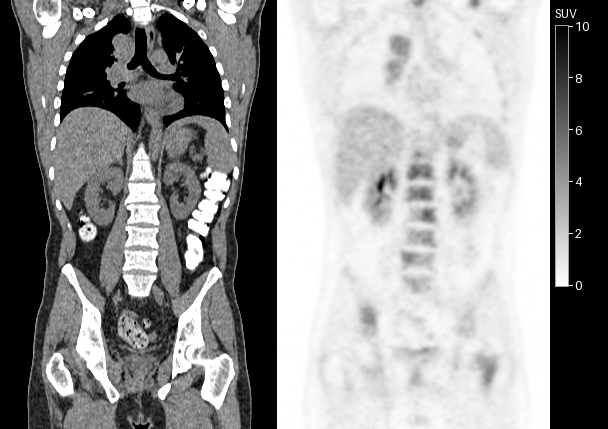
PET/CT with FDG, coronal reformat; left: CT; right: PET, darker meaning more uptake.
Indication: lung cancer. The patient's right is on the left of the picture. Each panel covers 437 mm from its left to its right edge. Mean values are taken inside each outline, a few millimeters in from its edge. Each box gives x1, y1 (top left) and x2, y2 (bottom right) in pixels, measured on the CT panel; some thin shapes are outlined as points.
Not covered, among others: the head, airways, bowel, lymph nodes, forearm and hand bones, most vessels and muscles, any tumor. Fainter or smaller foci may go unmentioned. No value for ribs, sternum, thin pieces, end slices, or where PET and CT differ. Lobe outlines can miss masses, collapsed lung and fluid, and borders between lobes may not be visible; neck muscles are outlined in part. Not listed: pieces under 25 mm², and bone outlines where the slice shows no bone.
The plane lies in the middle of the trunk.
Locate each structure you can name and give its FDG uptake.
Right adrenal at x1=118 y1=157 x2=121 y2=164. Left kidney x1=164 y1=161 x2=199 y2=218: mean SUV 3.1. Right kidney x1=84 y1=167 x2=123 y2=224: mean SUV 3.4. Liver x1=53 y1=107 x2=129 y2=209: mean SUV 2.2. The lower lobe of the left lung is at x1=163 y1=86 x2=226 y2=128, mean SUV 0.7. The lower lobe of the right lung is at x1=60 y1=84 x2=139 y2=128, mean SUV 0.8. Middle lobe of the right lung at x1=65 y1=77 x2=111 y2=89. Upper lobe of the left lung x1=156 y1=15 x2=221 y2=93: mean SUV 0.5. Upper lobe of the right lung x1=65 y1=15 x2=129 y2=78: mean SUV 0.6. Spleen x1=173 y1=116 x2=231 y2=171: mean SUV 1.9. The stomach with its contents is at x1=164 y1=127 x2=193 y2=154, mean SUV 2.5. Left atrium, x1=131 y1=82 x2=161 y2=102, mean SUV 1.6. The aorta is at x1=148 y1=118 x2=161 y2=160 and x1=152 y1=51 x2=167 y2=63, mean SUV 1.8. Left iliac vein at x1=152 y1=285 x2=163 y2=301. The pulmonary artery is at x1=158 y1=64 x2=173 y2=74 and x1=116 y1=73 x2=134 y2=81, mean SUV 1.6. Left gluteus medius, x1=208 y1=281 x2=232 y2=349, mean SUV 0.8. Right gluteus medius x1=48 y1=275 x2=73 y2=353: mean SUV 0.7. Left gluteus minimus x1=200 y1=298 x2=217 y2=349: mean SUV 0.8. The right gluteus minimus is at outline 76,300 78,300 81,311 78,334 76,335 74,346 71,349 65,349 73,327, mean SUV 0.9. Left iliopsoas muscle, outline 158,193 165,204 165,209 167,210 167,216 168,220 170,221 171,233 179,262 179,284 177,290 178,295 181,296 185,293 185,290 195,280 197,275 206,274 206,278 202,286 196,292 193,301 181,314 175,312 172,306 172,296 169,293 168,288 163,284 159,271 158,257 160,244 158,239 158,230 161,226 161,221 159,218 159,208 162,200 159,198, mean SUV 0.8. Right psoas muscle x1=99 y1=199 x2=126 y2=287: mean SUV 0.8. Right iliopsoas muscle, x1=75 y1=270 x2=103 y2=308, mean SUV 0.8. The left iliac bone and acetabulum are at outline 214,266 220,272 220,276 203,294 199,305 199,331 203,344 187,350 186,353 191,360 190,366 182,372 177,372 172,377 173,352 180,315 196,299 211,268, mean SUV 1.5. Left ischiopubic ramus and ischium, x1=157 y1=384 x2=170 y2=398, mean SUV 1.2. Right iliac bone, acetabulum and ischium, outline 65,264 71,266 82,293 99,313 99,334 104,352 104,370 109,383 118,393 118,398 114,402 110,402 102,382 94,376 87,366 86,360 77,349 77,337 81,327 83,309 77,290 62,271, mean SUV 1.4 away from the focus. Left clavicle at x1=183 y1=0 x2=193 y2=8. Right clavicle, x1=83 y1=7 x2=93 y2=18, mean SUV 1.1. Left femur, x1=185 y1=345 x2=233 y2=409, mean SUV 1.0 outside the focus. Right femur, x1=46 y1=352 x2=72 y2=394, mean SUV 0.6. Left humerus x1=216 y1=0 x2=243 y2=12: mean SUV 0.5. Right humerus x1=33 y1=0 x2=60 y2=25: mean SUV 0.5. Left scapula x1=218 y1=7 x2=234 y2=23 and x1=197 y1=0 x2=204 y2=10: mean SUV 1.9 outside the focus. Right scapula x1=43 y1=21 x2=59 y2=38 and x1=73 y1=7 x2=82 y2=20 and x1=42 y1=97 x2=43 y2=104: mean SUV 1.4. Vertebrae (parts of 9 levels) x1=126 y1=0 x2=149 y2=6 and x1=134 y1=7 x2=150 y2=20 and x1=134 y1=148 x2=146 y2=158 and x1=130 y1=161 x2=153 y2=179 and x1=124 y1=184 x2=156 y2=203 and x1=126 y1=204 x2=159 y2=224 and x1=124 y1=227 x2=157 y2=246 and x1=122 y1=251 x2=156 y2=271 and x1=124 y1=275 x2=154 y2=295: mean SUV 2.9 away from the foci. Right ribs: x1=127 y1=9 x2=130 y2=14 and x1=94 y1=19 x2=106 y2=29 and x1=76 y1=36 x2=83 y2=44 and x1=65 y1=52 x2=71 y2=61 and x1=60 y1=66 x2=64 y2=74 and x1=58 y1=82 x2=62 y2=89 and x1=54 y1=97 x2=59 y2=108 and x1=55 y1=114 x2=59 y2=126 and x1=51 y1=137 x2=54 y2=149 and x1=49 y1=167 x2=52 y2=179 and x1=56 y1=200 x2=59 y2=209. Left ribs: x1=153 y1=6 x2=157 y2=8 and x1=171 y1=11 x2=186 y2=21 and x1=199 y1=32 x2=205 y2=38 and x1=209 y1=47 x2=215 y2=55 and x1=216 y1=64 x2=222 y2=74 and x1=222 y1=81 x2=228 y2=89 and x1=224 y1=97 x2=229 y2=108 and x1=225 y1=114 x2=229 y2=126 and x1=232 y1=139 x2=236 y2=151 and x1=233 y1=167 x2=237 y2=179 and x1=224 y1=199 x2=229 y2=205.
On PET there is increased uptake at x1=172 y1=165 x2=180 y2=179, x1=179 y1=206 x2=184 y2=211 and x1=183 y1=169 x2=192 y2=181, in or next to the left kidney (brightest of these: SUV up to 5.6 here). Increased uptake in or close to the right kidney lies at x1=95 y1=169 x2=118 y2=209; peak above the display maximum of SUV 10.
Focal uptake in the spine, at x1=143 y1=208 x2=156 y2=222: SUV up to 6.7 here. A focus of increased uptake lies in the spine, at x1=130 y1=165 x2=153 y2=179; SUV up to 6.5 here. Focal uptake in the spine, at x1=132 y1=187 x2=153 y2=199: SUV up to 6.2 here. Focal uptake at the edge of the left scapula, at x1=193 y1=0 x2=200 y2=6: SUV up to 5.1 here. Focal uptake in the left femur, at x1=207 y1=365 x2=215 y2=381: SUV up to 4.7 here. A focus of increased uptake lies in the right iliac bone, at x1=88 y1=309 x2=96 y2=323; SUV up to 4.5 here.
Further areas of uptake in the abdomen or pelvis: x1=147 y1=348 x2=149 y2=351; SUV up to 4.2 here.